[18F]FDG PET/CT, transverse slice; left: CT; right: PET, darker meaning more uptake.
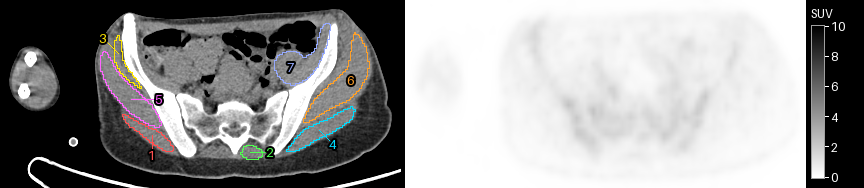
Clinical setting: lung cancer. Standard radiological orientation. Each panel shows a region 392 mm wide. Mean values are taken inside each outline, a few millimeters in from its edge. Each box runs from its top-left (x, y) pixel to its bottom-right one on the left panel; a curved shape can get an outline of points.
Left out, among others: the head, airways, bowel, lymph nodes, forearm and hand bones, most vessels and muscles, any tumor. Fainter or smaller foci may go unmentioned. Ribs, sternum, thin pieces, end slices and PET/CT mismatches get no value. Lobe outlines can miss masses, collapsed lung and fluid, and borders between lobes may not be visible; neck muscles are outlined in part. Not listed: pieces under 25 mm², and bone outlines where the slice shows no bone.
Pelvis.
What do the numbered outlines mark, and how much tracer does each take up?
1: right gluteus maximus, SUVmean 0.5
2: left deep back muscles, SUVmean 0.5
3: right gluteus minimus
4: left gluteus maximus, SUVmean 0.5
5: right gluteus medius, SUVmean 0.6
6: left gluteus medius, SUVmean 0.6
7: left iliopsoas, SUVmean 0.7
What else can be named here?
Left iliac vein: (271, 71) to (278, 80)
Right iliac vein: (190, 71) to (198, 80)
Right deep back muscles: (203, 143) to (229, 159); SUVmean 0.5
Left gluteus minimus: outline (340, 29) (347, 29) (352, 34) (346, 68) (332, 82) (320, 88) (320, 83) (336, 63) (337, 34); SUVmean 0.5
Right iliopsoas: (140, 51) to (192, 90); SUVmean 0.6
Left ilium: outline (333, 24) (337, 27) (336, 64) (309, 97) (294, 135) (279, 152) (270, 153) (269, 146) (280, 136) (289, 91) (305, 82) (320, 66); SUVmean 1.3
Right ilium: outline (126, 13) (133, 16) (134, 44) (140, 67) (155, 86) (176, 97) (183, 132) (194, 146) (191, 156) (181, 155) (175, 147) (145, 86) (126, 66) (122, 39); SUVmean 1.5
Sacrum: (177, 93) to (286, 153); SUVmean 1.5